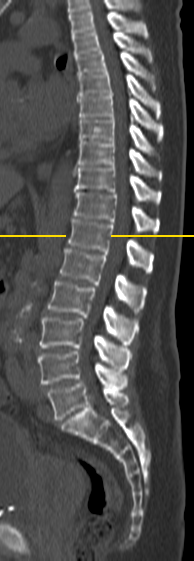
The yellow line on this side view shows where the following axial slice lies.
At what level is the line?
The line crosses the T12 vertebral body.
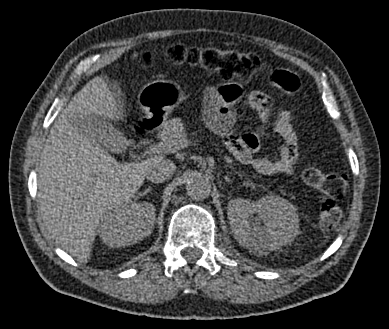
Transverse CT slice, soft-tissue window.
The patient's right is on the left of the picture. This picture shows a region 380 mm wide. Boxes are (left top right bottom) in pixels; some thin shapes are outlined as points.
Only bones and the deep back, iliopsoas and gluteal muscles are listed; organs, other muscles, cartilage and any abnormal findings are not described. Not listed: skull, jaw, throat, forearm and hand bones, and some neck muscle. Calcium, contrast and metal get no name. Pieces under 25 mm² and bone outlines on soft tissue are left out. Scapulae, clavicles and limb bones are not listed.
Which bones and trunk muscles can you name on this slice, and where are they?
Structures:
- T12 vertebra: (163 204 219 276)
- Left 8th rib: (328 109 338 115)
- Left 9th rib: (348 149 357 172)
- Left 10th rib: (321 236 341 258)
- Left 11th rib: (258 272 278 278)
- Left 12th rib: (223 259 233 266)
- Right 8th rib: (44 98 58 126)
- Right 9th rib: (28 170 35 195)
- Right 10th rib: (56 249 75 265)
- Right 11th rib: (119 270 135 277)
- Left deep back muscles: (199 267 277 300)
- Right deep back muscles: (104 267 183 298)